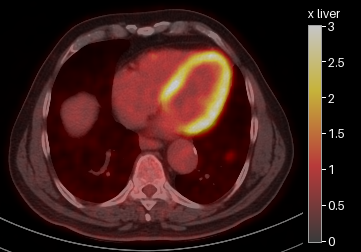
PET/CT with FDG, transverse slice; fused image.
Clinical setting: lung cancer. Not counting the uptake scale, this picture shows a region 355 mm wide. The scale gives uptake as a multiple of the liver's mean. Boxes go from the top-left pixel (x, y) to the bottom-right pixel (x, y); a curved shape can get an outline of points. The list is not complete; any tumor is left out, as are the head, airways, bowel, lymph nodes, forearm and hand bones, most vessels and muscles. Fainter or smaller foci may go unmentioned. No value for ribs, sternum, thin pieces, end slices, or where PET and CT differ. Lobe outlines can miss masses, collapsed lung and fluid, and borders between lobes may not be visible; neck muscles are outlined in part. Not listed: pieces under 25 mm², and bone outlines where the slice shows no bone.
Level of the lung bases and upper abdomen.
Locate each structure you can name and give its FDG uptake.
[{"structure": "liver", "location": "(63, 96) to (95, 131)"}, {"structure": "left lower lobe", "location": "(175, 103) to (250, 203)", "uptake": "mean uptake 0.4 times the liver's"}, {"structure": "right lower lobe", "location": "(47, 104) to (138, 202)", "uptake": "mean uptake 0.4 times the liver's"}, {"structure": "right middle lobe", "location": "(50, 40) to (127, 107)", "uptake": "mean uptake 0.2 times the liver's"}, {"structure": "left upper lobe", "location": "(228, 67) to (247, 107)"}, {"structure": "myocardium", "location": "outline (202, 53) (218, 54) (225, 60) (230, 71) (229, 89) (214, 121) (198, 132) (188, 133) (180, 128) (201, 122) (219, 97) (223, 84) (220, 63) (212, 58) (197, 62) (165, 102) (162, 110) (158, 99) (178, 70)", "uptake": "mean uptake 2.9 times the liver's"}, {"structure": "left atrium", "location": "(154, 113) to (178, 134)"}, {"structure": "right atrium", "location": "(111, 72) to (155, 126)", "uptake": "mean uptake 0.8 times the liver's"}, {"structure": "left ventricle", "location": "(163, 59) to (222, 127)", "uptake": "mean uptake 1.0 times the liver's"}, {"structure": "right ventricle", "location": "(131, 50) to (201, 100)", "uptake": "mean uptake 0.9 times the liver's"}, {"structure": "aorta", "location": "(168, 140) to (197, 173)", "uptake": "mean uptake 0.8 times the liver's"}, {"structure": "inferior vena cava", "location": "(122, 119) to (145, 127)"}, {"structure": "left deep back muscles", "location": "(152, 202) to (193, 221)", "uptake": "mean uptake 0.4 times the liver's"}, {"structure": "right deep back muscles", "location": "(103, 202) to (143, 221)", "uptake": "mean uptake 0.3 times the liver's"}, {"structure": "sternum", "location": "(141, 27) to (151, 35)"}, {"structure": "vertebrae (parts of three levels)", "location": "(129, 155) to (172, 201) and (141, 200) to (154, 209) and (146, 215) to (149, 220)", "uptake": "mean uptake 0.8 times the liver's"}, {"structure": "right ribs", "location": "(43, 92) to (50, 117) and (42, 133) to (49, 157) and outline (130, 181) (132, 182) (132, 187) (122, 201) (107, 206) (101, 205) (117, 196) and (56, 182) to (81, 207)"}, {"structure": "left ribs", "location": "(246, 80) to (253, 103) and (250, 118) to (257, 142) and (230, 162) to (248, 195) and outline (166, 182) (173, 190) (199, 206) (191, 207) (177, 202) (165, 187)"}]